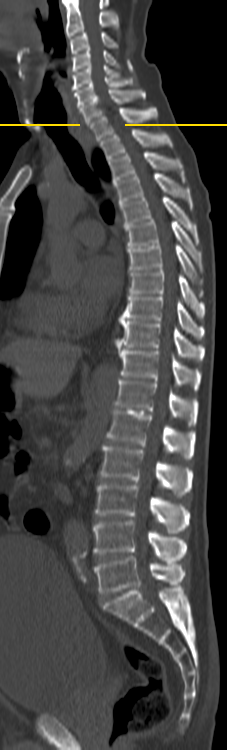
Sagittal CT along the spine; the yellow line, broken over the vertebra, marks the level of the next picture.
Level: T1.
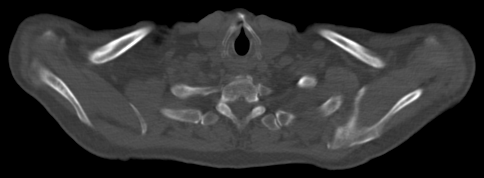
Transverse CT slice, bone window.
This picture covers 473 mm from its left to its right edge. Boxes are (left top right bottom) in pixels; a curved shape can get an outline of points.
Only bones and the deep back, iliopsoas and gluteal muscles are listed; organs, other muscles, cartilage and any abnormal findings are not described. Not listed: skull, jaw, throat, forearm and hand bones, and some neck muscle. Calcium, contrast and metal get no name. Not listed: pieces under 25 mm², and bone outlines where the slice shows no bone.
| Structure | Location |
|---|---|
| T1 vertebra | (216 79 264 131) |
| part of T2 | (262 115 278 129) and (201 113 217 124) |
| left 1st rib | (298 76 315 87) |
| left 2nd rib | (319 96 341 115) and (275 111 295 125) |
| right 1st rib | (171 85 214 97) |
| right 2nd rib | (162 108 203 123) |
| left clavicle | outline 320,29 337,33 387,58 388,65 375,67 362,61 320,34 |
| right clavicle | outline 146,26 151,28 144,36 110,60 92,63 84,56 86,51 |
| left humerus | (430 51 448 68) |
| left scapula | outline 418,88 425,89 395,113 376,137 336,149 329,146 334,139 331,128 334,120 343,123 356,109 359,124 371,125 401,97 and (423 37 444 55) |
| right scapula | outline 46,30 55,35 58,48 45,65 67,85 91,125 79,117 63,96 41,82 31,65 32,47 |
| left deep back muscles | (247 124 277 149) |
| right deep back muscles | (202 121 233 146) |